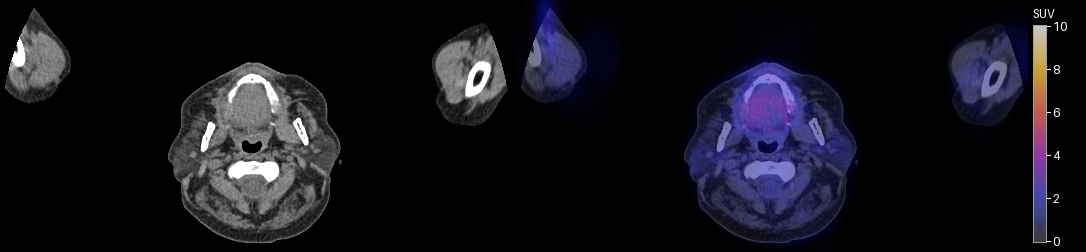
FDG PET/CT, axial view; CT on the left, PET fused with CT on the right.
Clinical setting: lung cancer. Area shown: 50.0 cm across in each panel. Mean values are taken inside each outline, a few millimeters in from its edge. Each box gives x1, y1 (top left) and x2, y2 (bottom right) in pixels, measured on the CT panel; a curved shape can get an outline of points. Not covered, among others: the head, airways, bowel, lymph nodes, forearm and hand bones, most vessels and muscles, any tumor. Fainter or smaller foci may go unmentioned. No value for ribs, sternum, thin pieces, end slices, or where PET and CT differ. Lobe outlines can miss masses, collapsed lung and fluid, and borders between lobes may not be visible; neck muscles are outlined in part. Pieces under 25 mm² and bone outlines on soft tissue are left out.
Level of the upper cervical spine.
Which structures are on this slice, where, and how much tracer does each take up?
Left humerus x1=465 y1=61 x2=490 y2=96: SUVmean 0.9. Right humerus: x1=13 y1=41 x2=24 y2=66. Cervical vertebrae (parts of two levels): x1=235 y1=161 x2=274 y2=180 and x1=272 y1=162 x2=277 y2=175 and x1=229 y1=169 x2=233 y2=177.
Focal uptake at the level of the upper neck, over 4 cm in front of the spine, near the midline, at x1=225 y1=89 x2=278 y2=129: peak SUV 3.3 in this picture. A focus of increased uptake lies at the level of the upper neck, over 4 cm in front of the spine, near the midline, at x1=250 y1=72 x2=260 y2=78; peak SUV 2.6 in this picture.